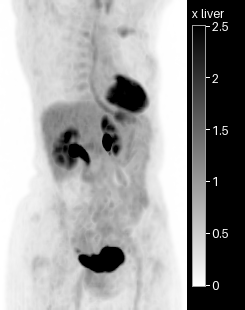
MIP of an FDG PET scan, right anterior oblique view, rotated 35°, shoulders to thighs, in inverted gray scale.
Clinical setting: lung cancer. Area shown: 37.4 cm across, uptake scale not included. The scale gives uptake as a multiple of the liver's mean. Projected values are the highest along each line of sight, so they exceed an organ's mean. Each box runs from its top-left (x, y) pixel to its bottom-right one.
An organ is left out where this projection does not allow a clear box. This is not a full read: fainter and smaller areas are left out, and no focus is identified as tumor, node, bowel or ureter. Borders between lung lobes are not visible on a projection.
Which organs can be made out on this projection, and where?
Left thyroid lobe, (101, 0) to (111, 15), projected value about 0.9 x the liver's mean. Right thyroid lobe, (92, 0) to (103, 15), projected value about 1.0 x the liver's mean. Heart (84, 69) to (149, 113): peak above 2.5 times the liver's mean, the top of the scale. Left kidney (96, 112) to (124, 158): peak above 2.5 times the liver's mean, the top of the scale. The right kidney is at (47, 124) to (84, 170), peak above 2.5 times the liver's mean, the top of the scale. The urinary bladder is at (76, 244) to (126, 273), peak above 2.5 times the liver's mean, the top of the scale.